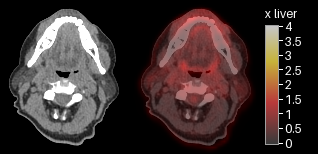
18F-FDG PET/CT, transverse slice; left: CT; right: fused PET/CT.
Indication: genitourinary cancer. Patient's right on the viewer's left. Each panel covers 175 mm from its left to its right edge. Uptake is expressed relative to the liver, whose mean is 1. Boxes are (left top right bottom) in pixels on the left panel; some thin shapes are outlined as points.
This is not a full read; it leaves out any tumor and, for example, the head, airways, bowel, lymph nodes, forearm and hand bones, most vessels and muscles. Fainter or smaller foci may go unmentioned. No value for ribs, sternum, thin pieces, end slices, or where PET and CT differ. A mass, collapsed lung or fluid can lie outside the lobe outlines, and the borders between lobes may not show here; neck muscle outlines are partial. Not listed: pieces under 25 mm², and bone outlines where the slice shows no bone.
Level of the upper cervical spine.
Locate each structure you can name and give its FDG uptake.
Outlined structures:
Cervical vertebrae (parts of two levels): (51 82 74 93) and (44 91 53 98) and (73 94 81 98) and (65 97 80 106) and (54 111 57 118)
Focal uptake at the level of the upper neck, right of the midline, in front of the spine, at (50 64 52 68): peak uptake 1.5 times the liver's mean.